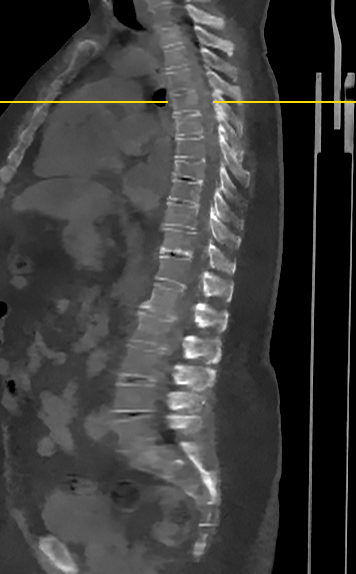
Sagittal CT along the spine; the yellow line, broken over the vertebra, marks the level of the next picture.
Level: T5.
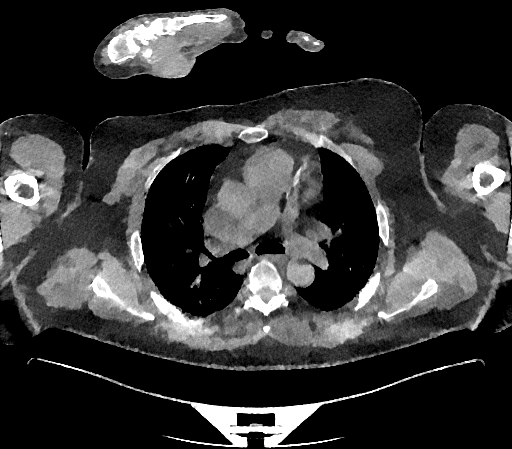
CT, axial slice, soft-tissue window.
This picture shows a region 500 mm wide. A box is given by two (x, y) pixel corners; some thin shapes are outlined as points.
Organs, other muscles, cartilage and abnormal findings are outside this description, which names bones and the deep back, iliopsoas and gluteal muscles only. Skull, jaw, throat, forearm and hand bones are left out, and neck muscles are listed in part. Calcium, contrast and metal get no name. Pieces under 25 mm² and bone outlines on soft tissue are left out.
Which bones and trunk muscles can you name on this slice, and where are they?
Part of T4: (264, 326)-(269, 332). T5 vertebra: (250, 260)-(281, 292) and (245, 296)-(286, 315). Left 3rd rib: (340, 151)-(351, 164). The left 4th rib is at (377, 203)-(388, 244). Left 5th rib at (355, 272)-(379, 308). The right 3rd rib is at (146, 152)-(178, 187). Right 4th rib at (131, 231)-(142, 270). The right 5th rib is at outline (151, 292) (170, 303) (179, 311) (184, 320) (194, 322) (199, 320) (199, 324) (175, 321) (155, 304). The sternum is at (240, 126)-(266, 141). The left humerus is at (473, 162)-(504, 195). Right humerus at (4, 171)-(39, 206). Left scapula at outline (430, 279) (438, 287) (429, 298) (416, 302) (389, 318) (379, 315) (395, 313) (398, 309) (409, 305). Right scapula: outline (100, 274) (113, 294) (132, 308) (151, 314) (152, 318) (135, 315) (112, 299) (96, 295) (90, 283). Left deep back muscles at (272, 311)-(308, 337). The right deep back muscles are at (224, 311)-(260, 336).